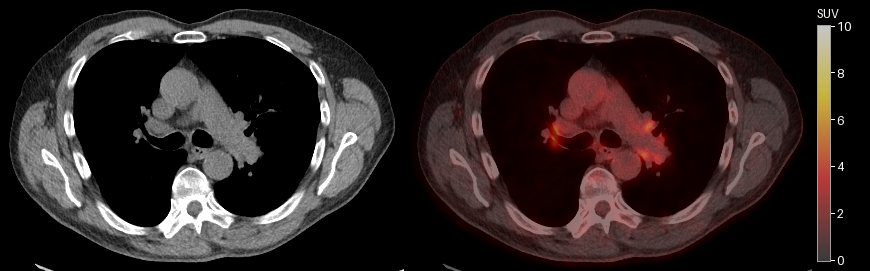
18F-FDG PET/CT, transverse slice; left: CT; right: fused PET/CT.
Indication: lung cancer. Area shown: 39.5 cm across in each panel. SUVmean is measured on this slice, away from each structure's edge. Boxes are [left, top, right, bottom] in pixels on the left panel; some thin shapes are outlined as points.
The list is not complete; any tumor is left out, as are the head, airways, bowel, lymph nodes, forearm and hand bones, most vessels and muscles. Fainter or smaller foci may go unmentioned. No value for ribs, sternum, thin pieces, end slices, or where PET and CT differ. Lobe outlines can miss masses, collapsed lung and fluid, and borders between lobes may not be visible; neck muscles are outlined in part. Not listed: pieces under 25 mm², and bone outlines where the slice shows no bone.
Chest.
| Structure | Location | Uptake |
|---|---|---|
| lower lobe of the left lung | [214, 143, 314, 216] | mean SUV 0.5 |
| lower lobe of the right lung | [99, 149, 186, 225] | mean SUV 0.5 |
| upper lobe of the left lung | [187, 37, 320, 150] | mean SUV 0.4 |
| upper lobe of the right lung | [74, 40, 186, 181] | mean SUV 0.5 |
| aorta | [161, 68, 198, 104] and [202, 149, 232, 181] | mean SUV 2.0 |
| pulmonary artery | [193, 87, 254, 156] | mean SUV 2.1 |
| left paraspinal muscles | [203, 223, 235, 240] | mean SUV 0.8 |
| right paraspinal muscles | [165, 225, 195, 248] | mean SUV 0.8 |
| left scapula | outline 349,132 355,134 356,138 340,152 332,176 319,192 319,187 331,171 332,162 341,141 344,135 | - |
| right scapula | outline 42,150 49,152 58,161 67,177 69,189 79,204 76,204 68,196 62,173 55,166 45,162 42,157 | - |
| sternum | [174, 31, 205, 42] | - |
| vertebrae (parts of two levels) | [173, 167, 208, 191] and outline 197,197 202,197 207,208 226,220 228,225 221,226 205,218 198,219 203,206 and outline 187,198 191,198 185,205 185,211 191,220 185,222 171,236 167,237 165,232 181,213 180,201 and [193, 220, 200, 231] | mean SUV 1.7 |
| right ribs | [109, 33, 131, 43] and [67, 59, 83, 89] and [65, 114, 74, 138] and [75, 154, 90, 179] and [157, 200, 178, 231] and outline 100,205 121,220 142,227 146,231 143,234 135,234 116,228 105,218 | - |
| left ribs | [268, 38, 291, 52] and [311, 64, 324, 86] and [321, 103, 329, 125] and [311, 141, 323, 171] and [208, 194, 233, 221] and outline 297,196 299,197 294,206 283,217 271,222 254,223 254,219 278,209 | - |
There is a focus of increased uptake in the chest, right of the midline, next to the upper lobe of the right lung (SUV up to 4.8 here), at [143, 125, 150, 146].